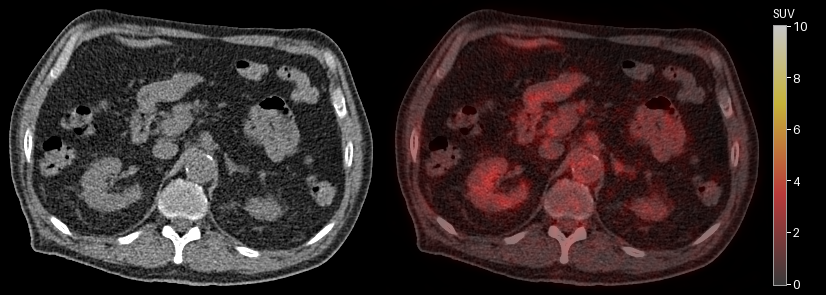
PET/CT with FDG, axial slice; CT on the left, PET fused with CT on the right.
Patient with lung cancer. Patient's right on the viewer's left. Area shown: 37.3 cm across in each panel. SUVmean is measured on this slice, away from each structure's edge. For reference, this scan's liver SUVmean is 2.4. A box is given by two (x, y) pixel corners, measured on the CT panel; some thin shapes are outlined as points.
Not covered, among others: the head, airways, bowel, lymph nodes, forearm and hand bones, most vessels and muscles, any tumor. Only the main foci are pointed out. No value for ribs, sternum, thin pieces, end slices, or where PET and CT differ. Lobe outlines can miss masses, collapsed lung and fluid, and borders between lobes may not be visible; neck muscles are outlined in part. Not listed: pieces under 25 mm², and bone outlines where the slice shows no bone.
Abdominal level.
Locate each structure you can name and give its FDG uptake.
The left adrenal gland is at (225, 157)-(247, 174). The left kidney is at (246, 197)-(282, 220), SUVmean about 1.8, below the liver. Right kidney (82, 157)-(141, 211): SUVmean about 2.4, similar to the liver. The liver is at (118, 38)-(165, 47). Pancreas (159, 101)-(202, 130): SUVmean about 1.8, below the liver. Stomach (139, 72)-(201, 105): SUVmean about 2.2, similar to the liver. Aorta (185, 152)-(214, 182): SUVmean about 2.3, similar to the liver. The inferior vena cava is at (152, 141)-(178, 159), SUVmean about 1.6, below the liver. Portal and splenic vein: (163, 115)-(193, 134). Left deep back muscles (186, 238)-(258, 270): SUVmean about 0.8. Right deep back muscles (102, 235)-(173, 264): SUVmean about 0.8. Vertebrae (parts of two levels) at (163, 226)-(170, 233) and (189, 226)-(199, 237) and outline (169, 231) (173, 231) (180, 238) (189, 232) (196, 235) (196, 239) (188, 240) (182, 246) (181, 262) (174, 260) (177, 253) (174, 241) (163, 234). The right ribs are at (25, 128)-(31, 157) and (51, 217)-(70, 234) and (117, 234)-(136, 242). The left ribs are at (334, 98)-(344, 114) and (346, 141)-(351, 165) and (309, 223)-(333, 242) and (239, 248)-(259, 256).